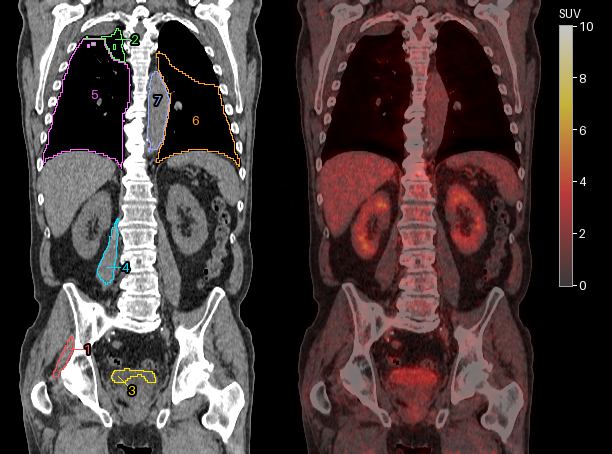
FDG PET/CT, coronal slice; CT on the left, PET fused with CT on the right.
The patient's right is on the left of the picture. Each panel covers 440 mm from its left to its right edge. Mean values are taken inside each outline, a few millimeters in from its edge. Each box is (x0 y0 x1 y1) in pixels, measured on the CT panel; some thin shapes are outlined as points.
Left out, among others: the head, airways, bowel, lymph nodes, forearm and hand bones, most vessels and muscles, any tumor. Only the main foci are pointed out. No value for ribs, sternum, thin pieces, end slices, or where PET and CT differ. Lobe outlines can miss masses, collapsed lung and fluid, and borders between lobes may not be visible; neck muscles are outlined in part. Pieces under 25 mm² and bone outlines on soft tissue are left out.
The plane lies in the back part of the trunk.
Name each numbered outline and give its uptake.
1: right gluteus minimus, mean SUV 0.9
2: upper lobe of the right lung, mean SUV 0.8
3: bladder, SUV up to 4.2 here
4: right psoas muscle, mean SUV 1.0
5: lower lobe of the right lung, mean SUV 0.5
6: lower lobe of the left lung, mean SUV 0.4
7: aorta, mean SUV 1.6
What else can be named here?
Right adrenal: (109 176 115 183)
Left kidney: (166 184 207 254); mean SUV 2.7
Right kidney: (71 189 110 258); mean SUV 2.8
Liver: (41 152 114 235); mean SUV 2.2
Upper lobe of the left lung: (158 21 217 85); mean SUV 0.5
Pancreas: (194 182 197 185)
Spleen: outline 186,152 209,152 218,158 224,159 233,167 239,184 237,200 233,205 227,203 219,192 216,185 218,178 210,175 202,166 194,166 193,164 185,164 176,168 168,166 167,159; mean SUV 1.8
Left paraspinal muscles: (146 0 162 10); mean SUV 1.0
Right paraspinal muscles: (116 0 134 12); mean SUV 1.1
Right gluteus maximus: (27 345 37 369) and (44 431 50 445)
Left gluteus medius: (213 298 243 376); mean SUV 0.9
Right gluteus medius: (34 291 70 380); mean SUV 0.8
Left gluteus minimus: (202 326 223 378); mean SUV 0.9
Left psoas muscle: (156 218 177 301); mean SUV 0.9
Left iliacus muscle: (183 304 204 325); mean SUV 0.7
Left iliac bone and acetabulum: outline 214,287 222,289 224,295 217,309 213,311 202,338 202,354 204,359 212,364 212,369 207,372 197,372 191,376 189,382 193,386 195,393 190,397 173,402 171,399 172,385 180,355 178,332 181,328 189,330 203,318; mean SUV 0.8
Left ischiopubic ramus and ischium: (156 409 168 427); mean SUV 0.7
Right iliac bone, acetabulum and ischium: outline 62,283 72,283 79,299 84,304 92,304 91,318 95,339 89,345 89,359 91,360 94,375 97,406 99,409 105,409 111,418 111,423 108,427 104,425 103,420 91,406 79,399 75,393 72,393 66,387 62,376 62,370 73,354 76,337 73,313 62,288; mean SUV 0.7
Sacrum: (114 317 157 331) and (92 304 109 339); mean SUV 0.9
Left clavicle: (189 0 199 5)
Right clavicle: (79 0 89 5)
Left femur: (186 370 243 442); mean SUV 0.5
Right femur: (31 381 50 414); mean SUV 0.3
Left humerus: (216 0 232 8); mean SUV 0.5
Left scapula: outline 199,2 204,2 205,4 214,2 219,8 228,9 229,11 226,23 228,38 236,64 241,105 240,112 235,110 236,94 229,56 216,26 209,20 202,20 196,16 195,9; mean SUV 0.8
Right scapula: outline 60,2 66,2 70,6 80,2 83,12 78,20 64,25 58,34 45,75 42,90 42,110 41,113 38,113 35,108 35,101 40,78 40,60 53,33 53,9; mean SUV 0.8
Vertebrae (parts of 18 levels): (136 0 145 3) and (131 6 147 16) and (117 11 135 27) and (143 13 161 27) and (127 28 152 46) and (130 49 149 63) and (132 64 147 78) and (133 81 146 93) and (130 96 144 110) and (129 113 143 127) and (127 129 142 143) and (125 144 142 162) and (122 163 147 179) and (123 182 154 200) and (119 204 156 224) and (120 229 155 249) and (120 250 155 271) and (120 274 159 295) and (117 296 159 320); mean SUV 1.8
Right ribs: outline 106,13 114,13 114,20 101,20 81,31 82,26 87,21 101,17 and (123 32 127 37) and (67 43 75 52) and (123 43 127 50) and (59 62 66 70) and (53 81 61 89) and (48 98 56 106) and (45 114 51 123) and (41 131 45 142) and (37 158 42 170) and (38 193 42 203) and (45 227 48 235)
Left ribs: outline 166,13 170,13 179,19 185,19 192,24 196,31 193,31 190,27 184,23 178,22 177,20 163,20 163,15 and (152 30 157 37) and (152 43 156 52) and (205 47 212 55) and (213 66 221 74) and (219 84 226 95) and (224 105 231 113) and (231 122 237 132) and (236 143 240 153) and (240 167 244 179) and (238 201 241 209) and (230 233 234 241)
On PET there is increased uptake at (174 197 177 202), (178 193 187 200) and (197 225 200 228), in or next to the left kidney (brightest of these: SUV up to 4.8 here). Increased uptake in or close to the right kidney lies at (79 233 92 250) and (98 201 107 207); brightest of these: SUV up to 5.4 here.